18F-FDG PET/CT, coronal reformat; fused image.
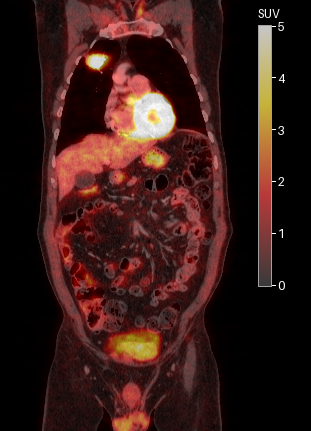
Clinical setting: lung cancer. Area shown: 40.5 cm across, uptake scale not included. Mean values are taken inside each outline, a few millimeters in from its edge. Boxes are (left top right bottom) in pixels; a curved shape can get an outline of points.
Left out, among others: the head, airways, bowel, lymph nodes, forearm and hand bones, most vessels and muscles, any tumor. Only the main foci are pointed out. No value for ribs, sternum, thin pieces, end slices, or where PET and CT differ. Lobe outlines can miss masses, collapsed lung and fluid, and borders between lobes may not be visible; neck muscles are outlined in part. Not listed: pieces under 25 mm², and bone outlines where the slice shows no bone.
The plane lies in the front part of the trunk.
Urinary bladder (128 345 151 357): peak SUV 4.5 in this picture. Gallbladder (74 170 94 188): SUVmean 0.8. The liver is at (56 134 155 199), SUVmean 2.1. The left lower lobe is at (199 129 205 133). The right lower lobe is at outline 87,128 102,128 103,131 85,133 78,140 70,142 57,152 57,145 60,140 71,138 74,134. Right middle lobe (59 93 106 140): SUVmean 0.3. Left upper lobe (127 35 204 130): SUVmean 0.3. The right upper lobe is at (66 40 118 93), SUVmean 0.4. Pancreas at (126 176 136 185). Stomach, (141 146 167 167) and (109 170 120 182), SUVmean 3.0. The myocardium is at (135 93 175 135), above SUV 5, the top of the scale. The right atrium is at (102 89 120 132), SUVmean 1.5. The left ventricle is at (145 100 168 129), above SUV 5, the top of the scale. Right ventricle (119 104 145 135): SUVmean 2.6. Aorta at (112 63 126 84) and (126 97 134 103) and (117 87 125 92). The portal and splenic vein is at (104 159 109 164). Junction of the right ventricular outflow tract and the main pulmonary artery, (128 74 150 99), SUVmean 1.7. The sternum is at (112 18 150 36). Right ribs at (90 39 95 47) and (76 56 80 63) and (66 73 72 82) and (60 89 65 98) and (57 106 61 116) and (54 128 58 138) and (52 155 54 167) and (51 178 53 182). The left ribs are at (166 39 172 47) and (180 55 186 62) and (190 74 196 83) and (198 93 201 100) and (201 110 207 120) and (208 132 212 141) and (215 156 216 167).
Increased uptake in or close to the urinary bladder lies at (136 345 142 351); peak SUV 4.5 in this picture.
There is a focus of increased uptake in the right lung field, in or next to the right upper lobe (peak above SUV 5, the top of the scale), at (87 53 108 69). A focus of increased uptake lies in the lower neck, near the midline, at (139 8 140 13); peak SUV 3.0 in this picture.